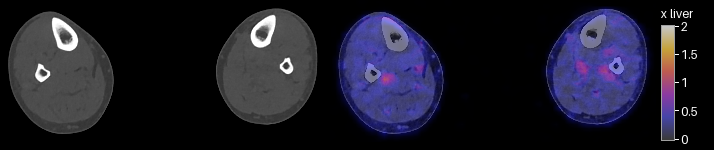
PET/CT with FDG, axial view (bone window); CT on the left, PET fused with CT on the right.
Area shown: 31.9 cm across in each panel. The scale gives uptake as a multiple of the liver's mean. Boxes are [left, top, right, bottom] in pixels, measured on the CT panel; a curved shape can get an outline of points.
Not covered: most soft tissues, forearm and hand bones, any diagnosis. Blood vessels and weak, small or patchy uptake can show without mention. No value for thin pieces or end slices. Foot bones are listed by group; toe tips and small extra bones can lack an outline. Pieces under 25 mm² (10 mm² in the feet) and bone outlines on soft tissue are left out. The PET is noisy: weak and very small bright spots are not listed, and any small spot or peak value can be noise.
The slice passes through the lower legs.
Left fibula: [279, 56, 293, 74]. Right fibula: [35, 64, 49, 83]. Left tibia, [250, 15, 277, 49], about 0.1 x liver. Right tibia, [50, 16, 78, 52], about 0.1 x liver.